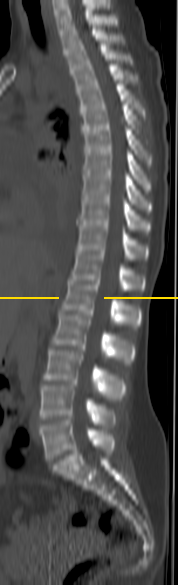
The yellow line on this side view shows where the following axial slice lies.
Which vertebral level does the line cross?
The slice is at L1.
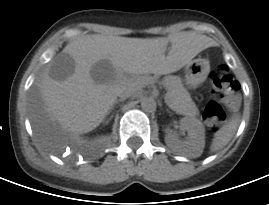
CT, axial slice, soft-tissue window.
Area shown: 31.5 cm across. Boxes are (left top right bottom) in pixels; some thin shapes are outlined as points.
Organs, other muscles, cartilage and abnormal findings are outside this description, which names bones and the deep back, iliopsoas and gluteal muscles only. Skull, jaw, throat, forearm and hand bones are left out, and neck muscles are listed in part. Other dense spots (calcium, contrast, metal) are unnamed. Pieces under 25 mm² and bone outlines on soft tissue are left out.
Labeled structures:
- L1 vertebra: outline 132,110 140,111 147,118 149,143 164,150 156,150 151,158 144,152 137,153 144,141 140,136 133,135 125,140 125,145 130,150 118,160 115,151 106,150 120,146 121,118
- Left 8th rib: (226 55 235 67)
- Left 9th rib: (242 83 248 95)
- Left 10th rib: (238 122 244 135)
- Left 11th rib: (203 156 214 163)
- Left 12th rib: (175 157 186 161)
- Right 8th rib: (41 55 46 62)
- Right 9th rib: (25 76 32 89)
- Right 10th rib: (26 120 30 134)
- Right 11th rib: (51 156 61 163)
- Right 12th rib: (78 160 86 163)
- Left deep back muscles: (141 155 189 181)
- Right deep back muscles: (79 158 132 181)